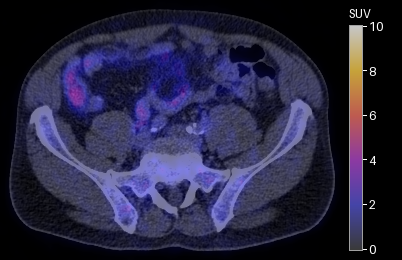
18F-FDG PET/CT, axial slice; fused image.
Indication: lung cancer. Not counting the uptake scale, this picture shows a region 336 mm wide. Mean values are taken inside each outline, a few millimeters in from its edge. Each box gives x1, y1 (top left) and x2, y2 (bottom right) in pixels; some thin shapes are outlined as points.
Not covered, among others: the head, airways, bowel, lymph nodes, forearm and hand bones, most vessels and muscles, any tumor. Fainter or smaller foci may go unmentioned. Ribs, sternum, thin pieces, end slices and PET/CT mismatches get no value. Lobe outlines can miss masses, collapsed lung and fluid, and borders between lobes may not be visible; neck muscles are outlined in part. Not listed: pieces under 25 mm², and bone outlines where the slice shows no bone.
Pelvis.
Outlined structures:
Left iliac artery: x1=187 y1=118 x2=207 y2=134
Right iliac artery: x1=151 y1=115 x2=166 y2=131
Left iliac vein: x1=170 y1=126 x2=202 y2=146; SUVmean 1.0
Right iliac vein: x1=134 y1=130 x2=149 y2=148
Left deep back muscles: x1=180 y1=201 x2=209 y2=234; SUVmean 0.7
Right deep back muscles: x1=139 y1=206 x2=169 y2=234; SUVmean 0.7
Left gluteus maximus: x1=237 y1=209 x2=275 y2=226; SUVmean 0.4
Right gluteus maximus: x1=65 y1=212 x2=113 y2=229; SUVmean 0.5
Left gluteus medius: outline 308,129 313,130 315,142 309,166 301,179 284,194 259,208 240,208 240,197 256,176 284,158 304,139; SUVmean 0.5
Right gluteus medius: x1=28 y1=141 x2=110 y2=214; SUVmean 0.6
Left iliopsoas: x1=205 y1=106 x2=289 y2=165; SUVmean 0.7
Right iliopsoas: x1=57 y1=112 x2=133 y2=168; SUVmean 0.7
Left ilium: outline 296,98 310,109 301,139 250,176 233,203 233,216 217,231 211,210 230,180 231,170 258,163 279,143 290,119 291,103; SUVmean 1.5
Right ilium: outline 45,104 52,110 56,131 67,149 91,169 99,172 110,170 113,185 136,210 133,232 125,231 114,220 113,206 89,175 43,145 36,124 31,122 31,115 37,107; SUVmean 1.6
Sacrum: outline 154,150 198,153 203,166 229,169 229,177 224,182 217,180 210,191 197,188 193,195 195,199 180,210 176,225 171,220 172,214 157,206 149,192 139,197 132,186 116,185 111,177 111,172 135,170 143,155; SUVmean 1.7